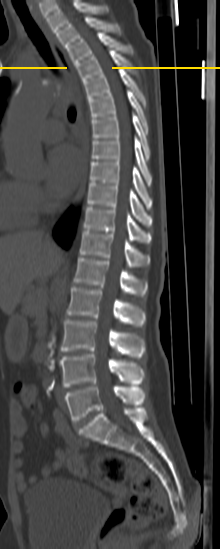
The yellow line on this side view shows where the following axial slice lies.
The slice is at T4.
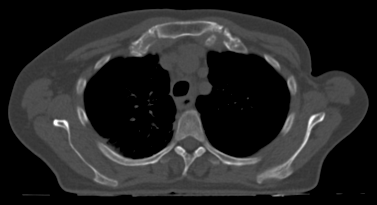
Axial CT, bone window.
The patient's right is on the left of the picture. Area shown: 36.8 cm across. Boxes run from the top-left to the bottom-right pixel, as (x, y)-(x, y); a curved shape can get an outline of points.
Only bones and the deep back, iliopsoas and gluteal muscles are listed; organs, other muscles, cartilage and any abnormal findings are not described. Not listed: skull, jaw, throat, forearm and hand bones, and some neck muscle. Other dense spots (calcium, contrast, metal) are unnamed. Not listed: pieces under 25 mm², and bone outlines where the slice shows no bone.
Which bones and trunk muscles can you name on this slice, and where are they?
T4 vertebra at (175, 110)-(202, 141) and (174, 148)-(202, 173). The part of T5 is at (194, 146)-(204, 153) and (211, 157)-(218, 162) and (175, 146)-(184, 150). The left 1st rib is at outline (215, 24) (239, 39) (247, 52) (229, 50) (223, 44) (222, 34). The left 2nd rib is at (265, 56)-(279, 70). Left 3rd rib at (288, 76)-(296, 93). Left 4th rib: (282, 114)-(293, 135). Left 5th rib: outline (204, 138) (212, 148) (227, 156) (238, 159) (259, 159) (245, 164) (222, 162) (205, 147) (202, 142). The right 1st rib is at (129, 27)-(155, 56). Right 2nd rib at (94, 56)-(108, 69). Right 3rd rib: (77, 79)-(85, 93). Right 4th rib: (77, 106)-(87, 125). Right 5th rib at outline (174, 139) (175, 144) (168, 152) (159, 160) (147, 164) (122, 164) (109, 158) (98, 147) (98, 143) (102, 143) (119, 156) (136, 160) (155, 155) (169, 146). The sternum is at (155, 21)-(213, 38). Left clavicle: (205, 34)-(218, 45). Left scapula at outline (318, 112) (323, 112) (324, 117) (311, 129) (305, 145) (292, 163) (292, 171) (282, 178) (259, 181) (259, 173) (284, 161) (297, 149) (309, 117). Right scapula: outline (55, 119) (65, 119) (68, 122) (73, 146) (99, 172) (116, 180) (115, 185) (100, 183) (94, 179) (92, 170) (71, 147) (67, 132) (53, 124). Left deep back muscles: (192, 157)-(221, 176). The right deep back muscles are at (157, 157)-(182, 176).